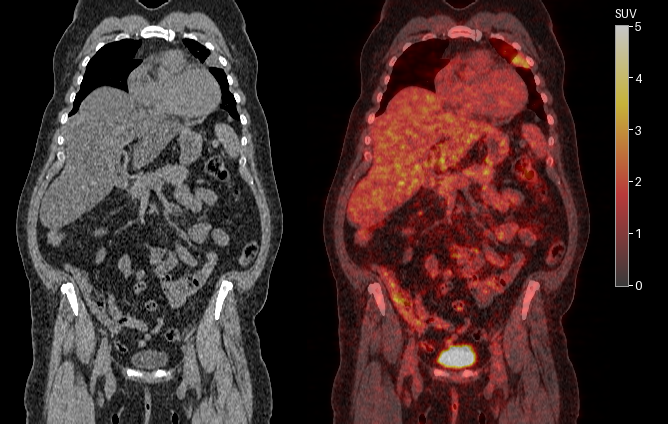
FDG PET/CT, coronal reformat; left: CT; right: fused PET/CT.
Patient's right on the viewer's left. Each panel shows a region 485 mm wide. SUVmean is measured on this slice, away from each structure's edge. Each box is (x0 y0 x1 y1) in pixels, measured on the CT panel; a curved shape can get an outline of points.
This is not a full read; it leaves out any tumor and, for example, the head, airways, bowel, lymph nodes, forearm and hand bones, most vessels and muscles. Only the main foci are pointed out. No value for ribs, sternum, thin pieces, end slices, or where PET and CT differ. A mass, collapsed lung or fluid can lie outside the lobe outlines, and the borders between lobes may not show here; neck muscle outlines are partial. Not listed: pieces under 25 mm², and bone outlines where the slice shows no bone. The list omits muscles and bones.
The plane lies in the middle of the trunk.
| Structure | Location | Uptake |
|---|---|---|
| urinary bladder | (132 351 166 369) | peak above SUV 5, the top of the scale |
| right kidney | (95 231 103 234) | - |
| liver | (39 86 187 228) | SUVmean 2.0 |
| right lower lobe | (69 101 79 115) | - |
| right middle lobe | (74 64 136 102) | SUVmean 0.5 |
| left upper lobe | outline 209,68 222,69 228,84 228,91 234,99 234,108 238,117 232,117 226,110 221,108 222,92 220,84 and (184 39 210 63) | SUVmean 0.9 |
| right upper lobe | (87 39 140 67) | SUVmean 0.5 |
| pancreas | (129 165 187 198) | SUVmean 2.0 |
| spleen | (215 124 238 157) | SUVmean 1.6 |
| stomach | (178 129 201 164) | SUVmean 1.5 |
| myocardium | (169 68 219 117) | SUVmean 1.4 |
| right atrium | (128 66 156 108) | SUVmean 1.5 |
| left ventricle | (181 73 212 110) | SUVmean 1.6 |
| right ventricle | (151 54 181 117) | SUVmean 1.5 |
| left external iliac or femoral artery | (187 338 198 378) | - |
| right external iliac or femoral artery | (94 338 106 372) | SUVmean 1.3 |
| left femoral vein | (184 351 192 380) | SUVmean 1.2 |
| right femoral vein | (101 351 109 374) | - |
| portal and splenic vein | (156 180 162 185) and (113 159 118 164) and (124 143 128 145) | - |
| pulmonary artery | (171 53 179 57) | - |
There is a focus of increased uptake in the chest, left of the midline, next to the left upper lobe and a left rib (peak SUV 3.4 in this picture), at (205 56 220 67).